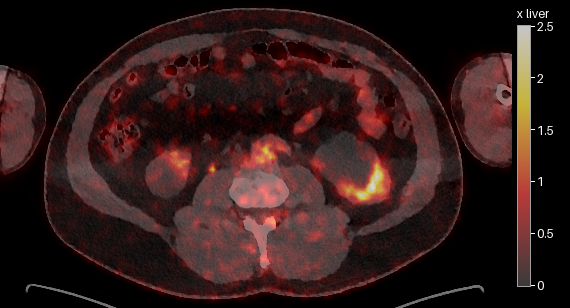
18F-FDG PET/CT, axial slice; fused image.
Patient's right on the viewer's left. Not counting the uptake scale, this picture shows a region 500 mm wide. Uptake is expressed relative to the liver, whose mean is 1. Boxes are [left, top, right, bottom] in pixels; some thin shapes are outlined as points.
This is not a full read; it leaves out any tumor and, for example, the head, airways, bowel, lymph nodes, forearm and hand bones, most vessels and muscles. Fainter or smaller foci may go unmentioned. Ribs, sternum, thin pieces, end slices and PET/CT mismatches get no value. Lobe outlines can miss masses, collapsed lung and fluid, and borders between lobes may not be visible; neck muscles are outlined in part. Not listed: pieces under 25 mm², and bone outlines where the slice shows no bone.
Abdominal level.
The left kidney is at [338, 136, 390, 202], mean uptake 0.9 times the liver's. The right kidney is at [146, 151, 188, 196]. Aorta [253, 146, 272, 162]: mean uptake 1.2 times the liver's. Inferior vena cava: [235, 143, 251, 158]. Left deep back muscles [269, 224, 344, 276]: mean uptake 0.3 times the liver's. Right deep back muscles [180, 229, 257, 279]: mean uptake 0.3 times the liver's. Left psoas, [289, 167, 322, 210], mean uptake 0.2 times the liver's. Right psoas, [194, 171, 230, 216], mean uptake 0.2 times the liver's. The vertebra is at [229, 183, 287, 207] and outline 270,219 274,220 275,227 266,236 268,265 264,268 261,267 258,242 252,232 244,227 244,223 251,220 261,226, mean uptake 0.4 times the liver's.
On PET there is increased uptake at [358, 193, 365, 197] and [368, 172, 379, 191], in or next to the left kidney (brightest of these: peak above 2.5 times the liver's mean, the top of the scale).